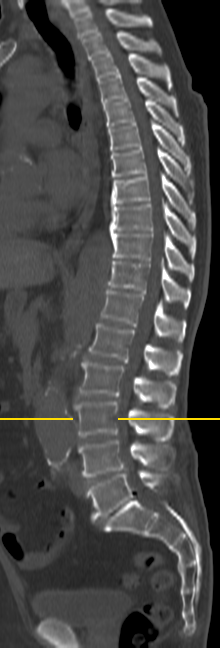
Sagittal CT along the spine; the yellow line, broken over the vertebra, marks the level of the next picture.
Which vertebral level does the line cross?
The slice is at L3.
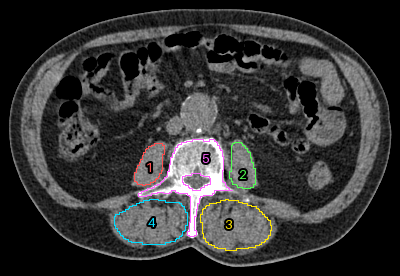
Axial CT, soft-tissue window.
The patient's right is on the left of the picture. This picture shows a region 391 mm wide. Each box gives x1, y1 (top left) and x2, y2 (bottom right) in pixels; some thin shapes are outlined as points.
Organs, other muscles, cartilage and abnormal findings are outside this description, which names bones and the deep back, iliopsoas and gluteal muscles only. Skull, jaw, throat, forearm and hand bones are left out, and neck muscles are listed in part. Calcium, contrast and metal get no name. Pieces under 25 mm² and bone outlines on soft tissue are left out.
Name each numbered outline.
1: right psoas muscle
2: left psoas muscle
3: left paraspinal muscles
4: right paraspinal muscles
5: L3